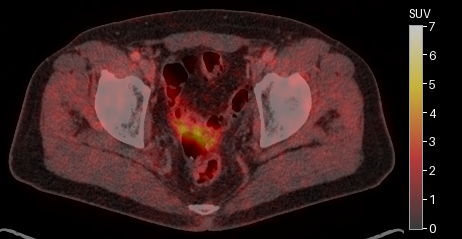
[18F]FDG PET/CT, transverse slice; PET fused with CT.
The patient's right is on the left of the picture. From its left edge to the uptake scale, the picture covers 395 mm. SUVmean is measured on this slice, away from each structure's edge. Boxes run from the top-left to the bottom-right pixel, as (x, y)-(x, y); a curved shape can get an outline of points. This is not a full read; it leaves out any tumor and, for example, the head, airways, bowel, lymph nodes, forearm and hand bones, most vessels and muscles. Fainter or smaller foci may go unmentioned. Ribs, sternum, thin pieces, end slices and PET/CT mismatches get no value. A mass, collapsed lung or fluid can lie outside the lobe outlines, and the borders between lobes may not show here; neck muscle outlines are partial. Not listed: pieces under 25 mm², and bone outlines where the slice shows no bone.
Pelvic level.
| Structure | Location | Uptake |
|---|---|---|
| left external iliac or femoral artery | (262, 50)-(274, 61) | - |
| right external iliac or femoral artery | (130, 51)-(140, 61) | - |
| left external iliac or femoral vein | (251, 59)-(264, 76) | - |
| right external iliac or femoral vein | (139, 59)-(154, 79) | - |
| left gluteus maximus | (235, 136)-(360, 207) | SUVmean 0.8 |
| right gluteus maximus | (47, 136)-(180, 212) | SUVmean 0.8 |
| left gluteus medius | (313, 77)-(357, 143) | SUVmean 1.1 |
| right gluteus medius | (41, 73)-(81, 143) | SUVmean 1.2 |
| left gluteus minimus | outline (325, 73) (332, 80) (331, 106) (314, 129) (301, 136) (305, 122) (315, 109) | SUVmean 1.2 |
| right gluteus minimus | outline (78, 76) (83, 77) (84, 92) (106, 135) (94, 130) (74, 109) (74, 84) | SUVmean 1.4 |
| left iliopsoas | (268, 42)-(318, 73) | SUVmean 1.1 |
| right iliopsoas | (88, 45)-(138, 76) | SUVmean 1.1 |
| left ilium and acetabulum | (255, 73)-(311, 146) | SUVmean 0.7 |
| right ilium and acetabulum | (94, 71)-(149, 147) | SUVmean 0.6 |
| coccyx or lowest sacrum | (191, 205)-(217, 213) | - |
There is also increased uptake at (192, 128)-(204, 142) and (180, 126)-(186, 133) (highest among them: peak SUV 4.5 in this picture).